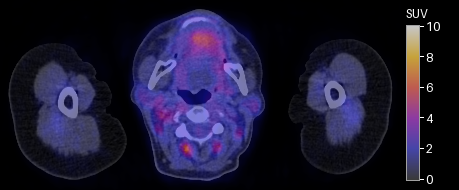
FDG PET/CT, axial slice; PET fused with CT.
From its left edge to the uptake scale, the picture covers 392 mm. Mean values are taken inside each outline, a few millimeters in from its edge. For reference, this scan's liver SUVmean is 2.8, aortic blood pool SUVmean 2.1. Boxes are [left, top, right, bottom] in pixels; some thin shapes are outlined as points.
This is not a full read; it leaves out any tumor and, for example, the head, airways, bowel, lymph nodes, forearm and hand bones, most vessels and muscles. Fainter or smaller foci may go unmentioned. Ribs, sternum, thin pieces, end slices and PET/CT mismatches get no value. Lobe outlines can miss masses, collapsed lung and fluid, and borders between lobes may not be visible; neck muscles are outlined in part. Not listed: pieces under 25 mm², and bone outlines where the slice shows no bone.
Level of the upper cervical spine.
On this slice:
Left humerus: [325, 81, 345, 108]; mean SUV 1.0
Right humerus: [58, 87, 77, 118]; mean SUV 1.0
Cervical vertebrae (parts of two levels): [187, 106, 207, 121] and [173, 111, 180, 121] and [213, 123, 223, 133] and [181, 125, 189, 137] and [176, 128, 183, 136]
A focus of increased uptake lies at the level of the upper neck, right of the midline, behind the spine, at [181, 143, 191, 154]; SUV up to 6.3 here. There is a focus of increased uptake at the level of the upper neck, over 4 cm in front of the spine, near the midline (SUV up to 5.6 here), at [191, 31, 219, 51]. There is a focus of increased uptake at the level of the upper neck, right of the midline, beside the spine (SUV up to 4.4 here), at [158, 111, 169, 118].